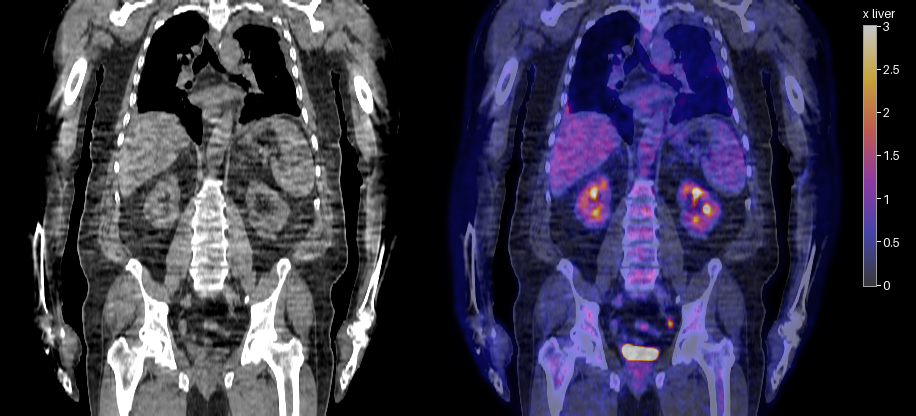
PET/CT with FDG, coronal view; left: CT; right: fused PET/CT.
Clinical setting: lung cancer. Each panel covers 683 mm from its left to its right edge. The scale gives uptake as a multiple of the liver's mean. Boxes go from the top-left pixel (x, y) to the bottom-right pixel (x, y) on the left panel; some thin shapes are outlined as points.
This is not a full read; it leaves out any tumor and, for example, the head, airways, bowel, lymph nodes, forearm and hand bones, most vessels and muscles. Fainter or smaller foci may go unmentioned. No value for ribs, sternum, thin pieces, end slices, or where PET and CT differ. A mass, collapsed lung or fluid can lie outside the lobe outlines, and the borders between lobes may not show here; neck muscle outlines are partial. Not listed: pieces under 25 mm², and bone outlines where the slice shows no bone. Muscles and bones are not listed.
The plane lies in the middle of the trunk.
| Structure | Location | Uptake |
|---|---|---|
| left adrenal gland | (240, 156) to (242, 162) | - |
| right adrenal gland | (184, 147) to (190, 155) | - |
| urinary bladder | (188, 347) to (224, 359) | peak over 3 x liver, where the scale ends |
| left kidney | (246, 181) to (289, 234) | mean uptake 1.5 times the liver's |
| right kidney | (143, 178) to (179, 227) | mean uptake 1.4 times the liver's |
| liver | (120, 113) to (189, 196) | mean uptake on this slice 1.0 times the whole liver's mean |
| left lower lobe | (254, 78) to (293, 115) and (257, 69) to (272, 93) | - |
| right lower lobe | (139, 88) to (201, 143) | mean uptake 0.4 times the liver's |
| right middle lobe | (138, 75) to (174, 96) | mean uptake 0.3 times the liver's |
| left upper lobe | (240, 25) to (277, 65) and (283, 75) to (290, 83) | mean uptake 0.5 times the liver's |
| right upper lobe | (143, 13) to (204, 74) | mean uptake 0.2 times the liver's |
| spleen | (252, 119) to (314, 193) and (247, 131) to (251, 143) | mean uptake 0.8 times the liver's |
| left atrium | (197, 88) to (220, 105) | - |
| aorta | (206, 109) to (232, 174) and (219, 41) to (240, 71) | mean uptake 0.7 times the liver's |
| left iliac vein | (223, 285) to (237, 299) | - |
| portal and splenic vein | (264, 150) to (267, 155) | - |
| pulmonary artery | (179, 72) to (192, 83) and (243, 69) to (253, 77) | - |
Increased uptake in or close to the left kidney lies at (261, 188) to (271, 202), (262, 216) to (266, 221) and (272, 203) to (279, 215); highest among them: peak over 3 x liver, where the scale ends. On PET there is increased uptake at (159, 188) to (166, 199) and (161, 206) to (168, 218), in or next to the right kidney (brightest of these: peak over 3 x liver, where the scale ends).
Further areas of uptake in the abdomen or pelvis: (237, 319) to (241, 327); peak over 3 x liver, where the scale ends.